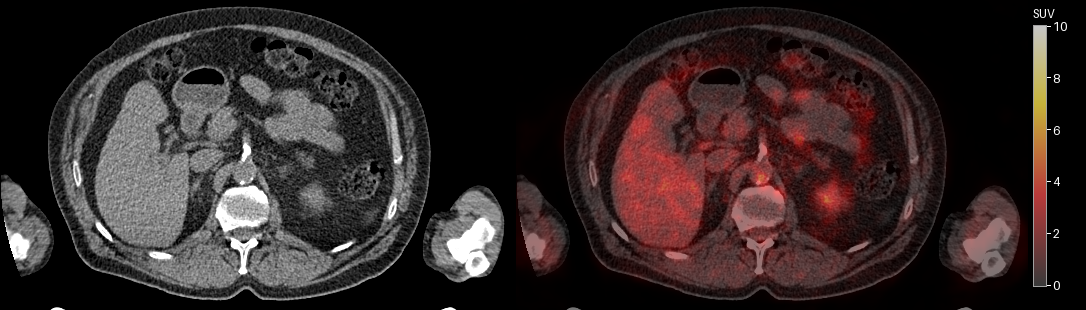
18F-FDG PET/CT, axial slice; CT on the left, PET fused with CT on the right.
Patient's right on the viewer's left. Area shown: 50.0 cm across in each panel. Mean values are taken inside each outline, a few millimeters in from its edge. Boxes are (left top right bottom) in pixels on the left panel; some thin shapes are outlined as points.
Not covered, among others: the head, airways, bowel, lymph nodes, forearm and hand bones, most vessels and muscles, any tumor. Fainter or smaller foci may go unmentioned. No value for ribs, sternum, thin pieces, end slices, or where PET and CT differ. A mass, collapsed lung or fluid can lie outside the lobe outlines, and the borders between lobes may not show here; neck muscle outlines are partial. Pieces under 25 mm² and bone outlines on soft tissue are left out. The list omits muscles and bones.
Abdomen.
Left adrenal gland: (280 165 288 177). Right adrenal gland: (191 178 200 195). The left kidney is at (300 182 330 211), SUVmean 3.6, above the liver. Liver (95 81 188 246): SUVmean 2.4. Pancreas, (208 105 233 140) and (301 158 310 164), SUVmean 1.5, below the liver. Stomach (172 65 228 112): SUVmean 0.5, well below the liver. Aorta (232 159 256 181): SUVmean 2.7, similar to the liver. Inferior vena cava, (191 149 220 171), SUVmean 1.7, below the liver. Portal and splenic vein at (226 119 236 132).
On PET there is increased uptake at (307 196 315 202), in or next to the left kidney (peak SUV 5.1 in this picture).